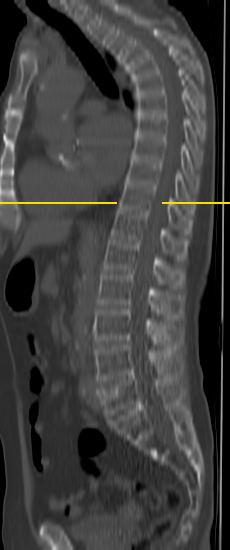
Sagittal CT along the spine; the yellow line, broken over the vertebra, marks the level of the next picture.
The slice is at T11.
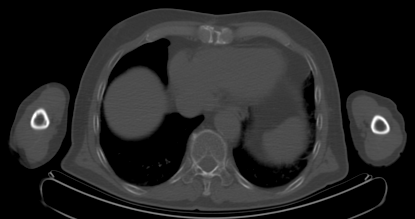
Axial CT, bone window.
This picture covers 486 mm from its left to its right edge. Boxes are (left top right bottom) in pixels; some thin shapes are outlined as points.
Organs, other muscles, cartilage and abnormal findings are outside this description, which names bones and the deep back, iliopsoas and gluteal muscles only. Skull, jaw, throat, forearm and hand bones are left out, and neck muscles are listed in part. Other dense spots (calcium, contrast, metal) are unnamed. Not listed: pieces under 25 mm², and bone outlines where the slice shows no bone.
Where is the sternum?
At (207 27 227 43).
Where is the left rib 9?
At (313 141 319 157).
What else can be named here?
T11: (182 130 232 185)
Left rib 7: (315 87 320 103)
Right rib 11: (169 158 190 182)
Part of T10: (203 180 210 194)
Right humerus: (30 107 49 130)
Left rib 10: (281 176 303 193)
Right paraspinal muscles: (158 180 201 198)
Right rib 10: (124 183 145 194)
Right rib 5: (140 37 149 43)
Left rib 11: (226 160 253 189)
Right rib 8: (93 115 98 132)
Left rib 6: (305 53 316 74)
Left rib 8: (317 115 321 129)
Left paraspinal muscles: (211 181 258 200)
Right rib 6: (109 51 121 68)
Left humerus: (371 114 389 135)
Right rib 9: (97 149 106 167)
Right rib 7: (97 83 104 100)